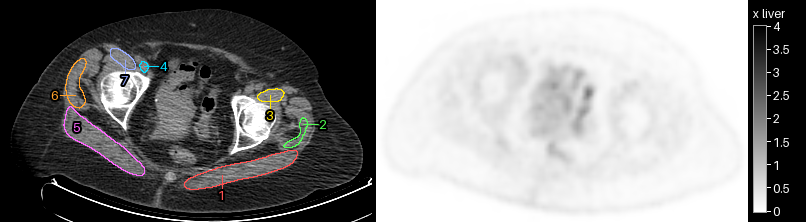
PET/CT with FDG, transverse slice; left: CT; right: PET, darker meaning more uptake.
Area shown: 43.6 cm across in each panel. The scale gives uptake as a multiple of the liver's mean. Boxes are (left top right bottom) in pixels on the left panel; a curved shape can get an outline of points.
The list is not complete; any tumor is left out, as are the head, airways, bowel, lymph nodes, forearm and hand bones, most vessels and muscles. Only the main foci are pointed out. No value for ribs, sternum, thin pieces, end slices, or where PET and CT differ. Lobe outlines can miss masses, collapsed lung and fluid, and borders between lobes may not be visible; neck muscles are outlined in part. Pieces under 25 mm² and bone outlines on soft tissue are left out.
Pelvic level.
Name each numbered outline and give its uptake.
1: left gluteus maximus, mean uptake 0.3 times the liver's
2: left gluteus medius
3: left iliopsoas, mean uptake 0.3 times the liver's
4: right external iliac or femoral vein
5: right gluteus maximus, mean uptake 0.3 times the liver's
6: right gluteus medius, mean uptake 0.4 times the liver's
7: right iliopsoas, mean uptake 0.4 times the liver's
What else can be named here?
Left femoral artery: (254 83 262 90)
Right external iliac or femoral artery: (135 56 140 63)
Left external iliac or femoral vein: (244 85 253 94)
Left gluteus minimus: (277 109 293 136)
Right gluteus minimus: (84 63 100 106)
Left hip bone around the acetabulum: (231 96 266 153); mean uptake 0.4 times the liver's
Right hip bone around the acetabulum: (103 72 148 129); mean uptake 0.5 times the liver's
Left femur: (243 102 275 138); mean uptake 0.1 times the liver's
Right femur: (100 71 132 104); mean uptake 0.2 times the liver's